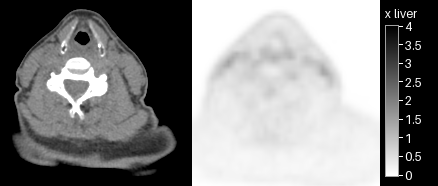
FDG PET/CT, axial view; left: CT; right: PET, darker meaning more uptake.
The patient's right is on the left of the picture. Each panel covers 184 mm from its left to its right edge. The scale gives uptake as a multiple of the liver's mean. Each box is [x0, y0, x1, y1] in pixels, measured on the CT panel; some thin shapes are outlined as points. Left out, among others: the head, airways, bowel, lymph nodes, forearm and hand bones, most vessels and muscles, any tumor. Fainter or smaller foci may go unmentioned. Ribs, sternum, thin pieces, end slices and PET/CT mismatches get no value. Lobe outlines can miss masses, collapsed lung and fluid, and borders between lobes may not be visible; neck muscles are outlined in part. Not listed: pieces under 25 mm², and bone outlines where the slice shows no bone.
Middle of the neck.
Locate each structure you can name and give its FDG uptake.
The cervical vertebrae (parts of two levels) are at [66, 57, 88, 67] and outline 64,67 78,76 91,68 97,79 103,74 105,76 105,92 88,96 80,102 82,118 77,112 71,115 72,104 67,96 48,87 51,73 57,76, mean uptake 0.5 times the liver's.